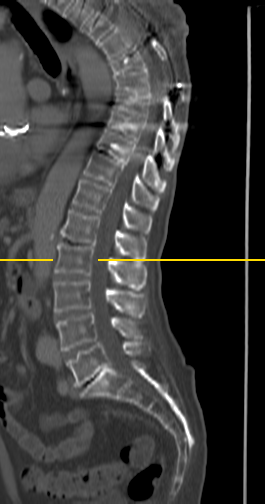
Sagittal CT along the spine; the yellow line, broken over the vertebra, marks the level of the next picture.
The slice is at L2.
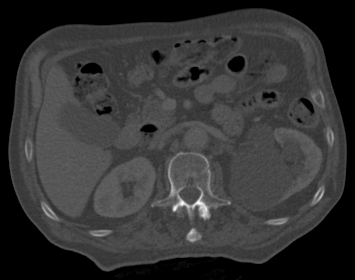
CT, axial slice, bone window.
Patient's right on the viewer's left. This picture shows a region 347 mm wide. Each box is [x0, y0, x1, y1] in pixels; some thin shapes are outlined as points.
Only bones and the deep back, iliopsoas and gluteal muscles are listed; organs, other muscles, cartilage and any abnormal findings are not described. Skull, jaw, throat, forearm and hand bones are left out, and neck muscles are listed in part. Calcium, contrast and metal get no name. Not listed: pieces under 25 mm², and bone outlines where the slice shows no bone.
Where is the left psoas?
At [217, 167, 221, 189].
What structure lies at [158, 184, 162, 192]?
Right psoas.
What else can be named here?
Left ribs: [312, 91, 324, 107] and [328, 128, 333, 146] and [311, 187, 324, 206] and [265, 218, 287, 224]
L2 vertebra: [152, 153, 230, 218]
Right ribs: [24, 139, 31, 161] and [41, 202, 59, 220] and [91, 230, 111, 235]
Left deep back muscles: [201, 210, 259, 246]
Part of L1: [188, 228, 200, 241] and [198, 205, 207, 218] and [177, 208, 184, 217]
Right deep back muscles: [117, 215, 184, 246]